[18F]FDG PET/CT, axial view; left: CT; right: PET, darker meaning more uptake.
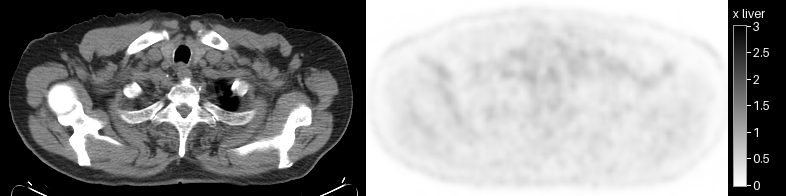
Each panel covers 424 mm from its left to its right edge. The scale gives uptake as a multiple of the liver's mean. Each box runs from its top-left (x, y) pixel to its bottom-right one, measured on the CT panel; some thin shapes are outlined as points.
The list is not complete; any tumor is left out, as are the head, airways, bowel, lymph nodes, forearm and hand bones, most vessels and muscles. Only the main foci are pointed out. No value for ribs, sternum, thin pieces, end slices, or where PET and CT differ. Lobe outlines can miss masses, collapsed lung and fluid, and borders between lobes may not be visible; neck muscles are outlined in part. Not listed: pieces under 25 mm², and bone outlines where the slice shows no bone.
Lower neck and top of the chest.
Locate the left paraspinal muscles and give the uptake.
At (189, 124) to (216, 155); about 0.3 x liver.
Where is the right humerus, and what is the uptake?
At (49, 85) to (79, 114); about 0.3 x liver.
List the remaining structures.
Upper lobe of the left lung: (224, 98) to (233, 104)
Left clavicle: (201, 31) to (227, 48)
Right paraspinal muscles: (151, 123) to (177, 153); about 0.3 x liver
Vertebrae (parts of two levels): (168, 81) to (198, 103) and outline (173, 103) (178, 103) (175, 109) (183, 119) (193, 108) (188, 104) (196, 103) (214, 120) (213, 126) (204, 121) (198, 121) (192, 126) (186, 136) (182, 155) (179, 154) (178, 129) (169, 121) (157, 124) (152, 122) (159, 112); about 0.5 x liver
Left lobe of the thyroid: (187, 43) to (204, 63)
Left scapula: outline (300, 105) (310, 110) (311, 121) (308, 125) (298, 126) (294, 131) (293, 142) (287, 151) (291, 163) (289, 166) (279, 166) (279, 155) (275, 148) (256, 149) (236, 155) (240, 148) (278, 136) (291, 112); about 0.3 x liver
Right scapula: outline (78, 104) (86, 115) (101, 122) (97, 133) (116, 142) (88, 137) (85, 144) (89, 160) (87, 165) (79, 163) (78, 155) (70, 142) (73, 128) (62, 124) (57, 116) (70, 112); about 0.4 x liver
Right clavicle: (129, 31) to (167, 52)
Left ribs: (231, 81) to (246, 95) and (204, 102) to (252, 124)
Right ribs: (124, 83) to (140, 97) and (121, 101) to (164, 122)
Right lobe of the thyroid: (161, 44) to (177, 63)